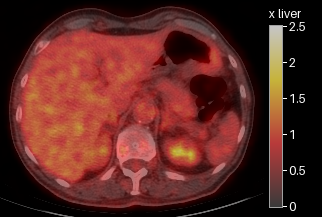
FDG PET/CT, axial view; PET fused with CT.
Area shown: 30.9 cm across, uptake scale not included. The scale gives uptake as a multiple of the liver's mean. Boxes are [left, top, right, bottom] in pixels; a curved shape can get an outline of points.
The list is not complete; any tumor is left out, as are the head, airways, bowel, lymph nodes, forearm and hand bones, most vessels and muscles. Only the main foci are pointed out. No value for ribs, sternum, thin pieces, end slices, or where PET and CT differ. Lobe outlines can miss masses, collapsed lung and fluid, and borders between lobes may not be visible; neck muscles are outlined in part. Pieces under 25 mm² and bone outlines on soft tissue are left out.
Abdomen.
Structures:
- Left adrenal gland: [162, 113, 174, 129]
- Right adrenal gland: [107, 116, 116, 122]
- Left kidney: [163, 139, 199, 165]; mean uptake 1.4 times the liver's
- Right kidney: [87, 136, 111, 167]
- Liver: [22, 29, 170, 180]; here 1.0 times the whole liver's mean
- Pancreas: [155, 79, 189, 107]; mean uptake 0.7 times the liver's
- Spleen: [204, 112, 239, 163] and [181, 139, 190, 144]; mean uptake 0.8 times the liver's
- Stomach: [153, 29, 220, 78] and [172, 99, 193, 115]; mean uptake 0.4 times the liver's
- Aorta: [132, 102, 154, 122]; mean uptake 0.9 times the liver's
- Inferior vena cava: [109, 99, 129, 115]
- Portal and splenic vein: [94, 79, 102, 86]
- Left deep back muscles: [141, 176, 198, 196]; mean uptake 0.4 times the liver's
- Right deep back muscles: [81, 178, 130, 196]; mean uptake 0.4 times the liver's
- Vertebra: [117, 126, 154, 163] and outline 122,169 133,173 142,169 146,171 138,180 138,192 136,194 131,193 133,181
- Right ribs: [35, 42, 47, 53] and [21, 74, 26, 86] and [16, 106, 20, 121] and [25, 146, 36, 162] and [100, 168, 113, 179] and [56, 179, 68, 186]
- Left ribs: [228, 56, 236, 66] and [240, 85, 245, 97] and [238, 126, 244, 141] and [213, 163, 224, 173] and [166, 172, 185, 180]